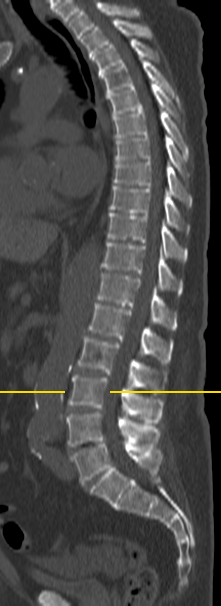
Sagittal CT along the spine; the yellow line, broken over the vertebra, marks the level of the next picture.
The line crosses the L3 vertebral body.
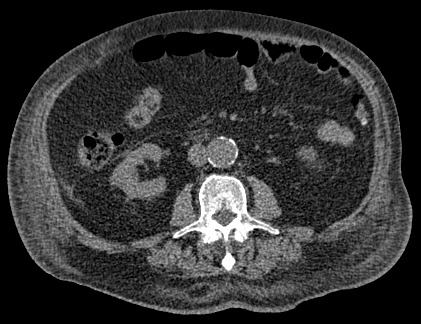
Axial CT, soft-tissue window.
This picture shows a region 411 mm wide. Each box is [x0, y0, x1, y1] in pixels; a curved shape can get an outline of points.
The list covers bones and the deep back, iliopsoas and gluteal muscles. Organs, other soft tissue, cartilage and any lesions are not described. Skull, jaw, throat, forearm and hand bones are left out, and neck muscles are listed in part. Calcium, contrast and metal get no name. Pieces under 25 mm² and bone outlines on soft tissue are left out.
Part of L2: [222, 253, 234, 269] and [210, 232, 218, 240] and [235, 232, 241, 240]. L3 vertebra at outline 213,175 238,179 243,185 247,214 277,230 277,234 253,228 244,237 237,228 231,228 225,240 224,233 213,228 206,241 202,240 202,232 195,229 173,237 201,217 199,192 205,179. Left deep back muscles: [235, 235, 297, 277]. Right deep back muscles at [151, 238, 220, 277]. Left psoas: [250, 178, 278, 218]. The right psoas is at [173, 187, 194, 223].